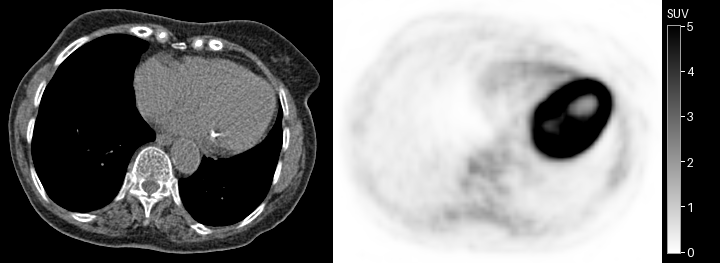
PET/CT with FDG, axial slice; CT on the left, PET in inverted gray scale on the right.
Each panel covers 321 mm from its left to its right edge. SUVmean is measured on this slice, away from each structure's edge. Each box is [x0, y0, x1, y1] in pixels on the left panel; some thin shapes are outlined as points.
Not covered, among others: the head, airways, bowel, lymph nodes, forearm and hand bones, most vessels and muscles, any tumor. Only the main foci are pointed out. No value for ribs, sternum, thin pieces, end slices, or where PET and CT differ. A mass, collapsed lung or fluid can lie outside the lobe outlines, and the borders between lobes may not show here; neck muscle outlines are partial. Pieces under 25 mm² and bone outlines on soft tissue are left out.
Thoracic level.
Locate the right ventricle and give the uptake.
At [167, 58, 255, 105]; SUVmean about 1.6.
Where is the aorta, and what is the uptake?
At [171, 140, 199, 173]; SUVmean about 1.0.
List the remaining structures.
Left deep back muscles: [153, 203, 186, 234]; SUVmean about 1.4
Left upper lobe: [260, 109, 283, 148]
Vertebrae (parts of two levels): [128, 146, 172, 198] and [139, 197, 156, 216]; SUVmean about 1.7
Myocardium: outline 254,77 269,83 276,97 275,111 263,136 252,147 236,153 220,154 207,150 202,145 202,138 216,145 233,145 250,137 264,121 270,94 263,85 253,84 240,88 195,117 193,106 230,83; over SUV 5, where the scale ends
Left lower lobe: [180, 145, 279, 225]; SUVmean about 0.5
Left ventricle: [196, 85, 269, 144]; over SUV 5, where the scale ends
Right middle lobe: [40, 35, 147, 104]; SUVmean about 0.3
Right lower lobe: [31, 92, 153, 210]; SUVmean about 0.3
Left ribs: [279, 89, 287, 113] and [284, 128, 289, 148] and [274, 162, 281, 182] and [171, 181, 179, 202] and [240, 203, 264, 225] and [193, 225, 210, 233]
Right atrium: [137, 63, 187, 117]; SUVmean about 0.8
Right deep back muscles: [100, 202, 141, 230]; SUVmean about 1.3
Left atrium: [179, 122, 199, 134]
Right ribs: [56, 37, 87, 64] and [34, 80, 45, 104] and [26, 118, 33, 141] and [31, 168, 44, 198] and [116, 176, 131, 199] and [71, 212, 93, 221]
Inferior vena cava: [137, 103, 164, 121]